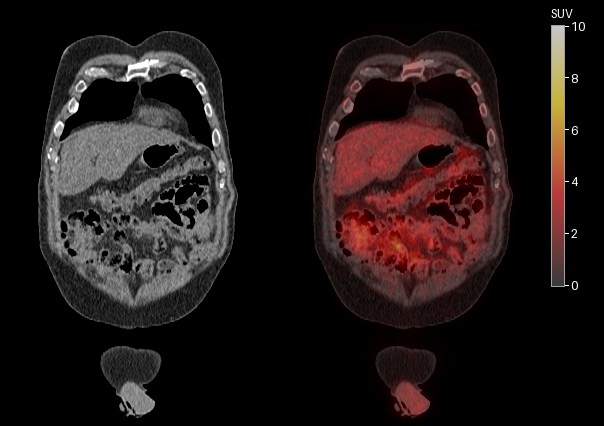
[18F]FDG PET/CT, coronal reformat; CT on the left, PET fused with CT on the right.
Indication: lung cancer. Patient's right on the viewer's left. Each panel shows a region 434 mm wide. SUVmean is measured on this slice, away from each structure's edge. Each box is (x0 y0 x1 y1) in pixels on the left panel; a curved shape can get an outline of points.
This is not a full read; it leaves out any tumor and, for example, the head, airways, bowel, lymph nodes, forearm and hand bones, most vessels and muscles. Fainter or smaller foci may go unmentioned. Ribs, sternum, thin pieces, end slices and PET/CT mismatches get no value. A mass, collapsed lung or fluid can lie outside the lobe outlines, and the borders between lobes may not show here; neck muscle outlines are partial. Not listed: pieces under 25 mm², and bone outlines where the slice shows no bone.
The plane lies in the front part of the trunk.
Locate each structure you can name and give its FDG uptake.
| Structure | Location | Uptake |
|---|---|---|
| liver | (59 124 178 194) | SUVmean 2.3 |
| right middle lobe | (60 86 136 138) | SUVmean 0.2, well below the liver |
| left upper lobe | outline 164,77 180,77 189,81 195,88 202,105 211,147 195,138 195,135 189,130 189,122 186,116 178,108 172,106 166,100 143,95 143,86 | SUVmean 0.2, well below the liver |
| right upper lobe | (93 81 136 89) | - |
| stomach | (139 145 183 168) | SUVmean 0.3, well below the liver |
| right ventricle | (140 105 167 127) | SUVmean 1.1, below the liver |
| sternum | (126 60 149 80) | - |
| right ribs | (76 81 86 91) and (68 99 75 112) | - |
| left ribs | (196 83 204 95) and (204 103 211 115) and (212 129 218 145) | - |
Further areas of uptake in the abdomen or pelvis: (114 236 125 249), (80 235 88 247), (135 255 142 260), (79 225 83 232) and (126 253 128 256); brightest of these: peak SUV 5.4 in this picture.